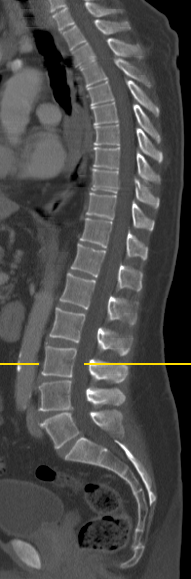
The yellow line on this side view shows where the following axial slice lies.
The line crosses the L3 vertebral body.
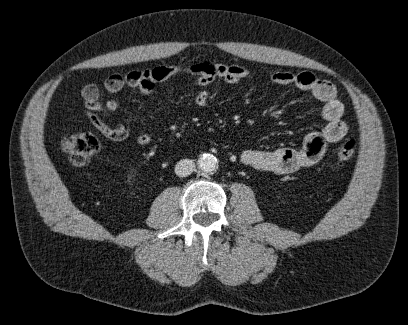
Axial CT, soft-tissue window.
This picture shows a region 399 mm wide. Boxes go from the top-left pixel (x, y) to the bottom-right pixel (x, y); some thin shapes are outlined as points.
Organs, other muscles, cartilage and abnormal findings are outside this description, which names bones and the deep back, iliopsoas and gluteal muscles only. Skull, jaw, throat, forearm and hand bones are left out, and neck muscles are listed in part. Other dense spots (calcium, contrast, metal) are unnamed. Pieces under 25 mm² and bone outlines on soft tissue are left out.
Structures:
- L3: (158, 181) to (228, 248)
- Left paraspinal muscles: (212, 233) to (273, 283)
- Right paraspinal muscles: (137, 238) to (202, 283)
- Left psoas muscle: (229, 184) to (259, 221)
- Right psoas muscle: (151, 188) to (179, 227)